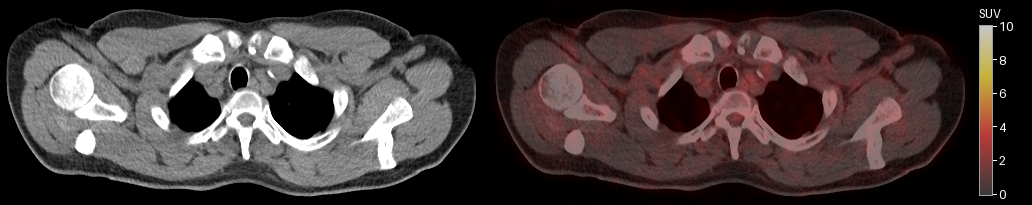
PET/CT with FDG, axial slice; CT on the left, PET fused with CT on the right.
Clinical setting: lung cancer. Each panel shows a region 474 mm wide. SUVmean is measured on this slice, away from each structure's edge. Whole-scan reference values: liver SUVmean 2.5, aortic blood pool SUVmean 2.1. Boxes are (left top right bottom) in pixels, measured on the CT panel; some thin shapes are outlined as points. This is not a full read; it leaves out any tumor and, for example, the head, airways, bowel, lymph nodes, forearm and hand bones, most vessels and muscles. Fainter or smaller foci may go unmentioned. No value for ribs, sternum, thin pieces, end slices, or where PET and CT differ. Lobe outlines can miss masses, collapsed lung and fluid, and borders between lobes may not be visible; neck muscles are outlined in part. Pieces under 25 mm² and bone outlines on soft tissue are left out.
Level of the thoracic inlet.
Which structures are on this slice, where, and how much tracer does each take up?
| Structure | Location | Uptake |
|---|---|---|
| left upper lobe | (269 74 333 137) | SUVmean 0.7, well below the liver |
| right upper lobe | (169 80 219 130) | SUVmean 0.6, well below the liver |
| left deep back muscles | (251 134 279 160) | SUVmean 0.8 |
| right deep back muscles | (208 134 239 159) | SUVmean 1.0 |
| left clavicle | (263 36 294 63) | SUVmean 1.3 |
| right clavicle | (189 35 224 63) | SUVmean 1.4 |
| right humerus | (49 64 94 111) | SUVmean 0.7 |
| left scapula | (364 97 412 167) | SUVmean 1.1 |
| right scapula | (74 94 126 121) and (74 130 94 153) | SUVmean 1.1 |
| sternum | (228 32 239 46) and (252 35 260 42) | - |
| vertebrae (parts of two levels) | (229 92 242 107) and outline 249,109 259,109 263,122 273,129 279,142 276,144 272,142 259,125 254,127 254,121 257,117 and (226 111 239 125) and (231 124 251 157) and (212 128 225 139) | - |
| right ribs | (169 71 191 96) and (189 107 227 142) and (152 109 168 128) | - |
| left ribs | (295 59 317 83) and (334 92 347 116) and outline 266,106 272,118 298,140 334,131 337,131 336,134 320,147 301,150 281,140 263,115 | - |